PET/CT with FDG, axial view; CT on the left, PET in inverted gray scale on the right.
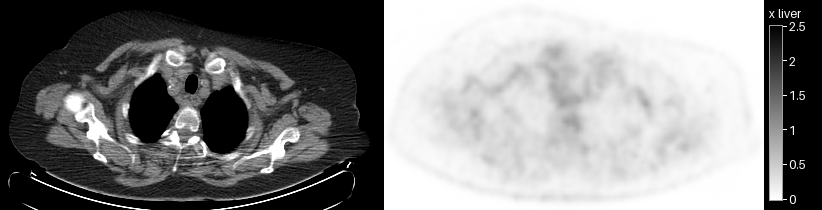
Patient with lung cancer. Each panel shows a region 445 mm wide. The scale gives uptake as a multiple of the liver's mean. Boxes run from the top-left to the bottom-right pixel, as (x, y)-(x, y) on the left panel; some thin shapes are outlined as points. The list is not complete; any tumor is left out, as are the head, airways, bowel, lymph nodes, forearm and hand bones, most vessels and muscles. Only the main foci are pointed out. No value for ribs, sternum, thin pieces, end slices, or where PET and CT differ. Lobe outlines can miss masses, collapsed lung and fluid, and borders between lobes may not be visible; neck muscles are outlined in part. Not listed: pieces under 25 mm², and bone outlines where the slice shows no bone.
Lower neck and top of the chest.
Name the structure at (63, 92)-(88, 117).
Right humerus.
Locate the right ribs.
At (141, 63)-(157, 84) and (123, 105)-(128, 117) and (165, 128)-(171, 134) and (127, 134)-(139, 143).
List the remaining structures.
Upper lobe of the left lung: (202, 87)-(247, 153); about 0.2 x liver
Left scapula: outline (287, 127) (296, 127) (299, 130) (298, 140) (286, 141) (283, 145) (284, 156) (274, 163) (271, 171) (263, 171) (271, 163) (270, 155) (262, 153) (251, 156) (272, 142); about 0.5 x liver
Right paraspinal muscles: (150, 146)-(175, 169); about 0.4 x liver
Left ribs: (233, 77)-(244, 100) and (241, 128)-(251, 142) and (199, 140)-(238, 159)
Right clavicle: (165, 50)-(184, 65); about 0.7 x liver
Vertebrae (parts of three levels): (182, 108)-(196, 116) and (175, 114)-(198, 131) and (161, 131)-(178, 144) and (190, 137)-(204, 156) and (177, 139)-(197, 147); about 0.9 x liver
Upper lobe of the right lung: (130, 75)-(176, 141); about 0.3 x liver
Left paraspinal muscles: (181, 148)-(201, 168); about 0.3 x liver
Right lobe of the thyroid: (178, 68)-(191, 79)
Left clavicle: (206, 58)-(224, 73); about 0.6 x liver
Right scapula: outline (89, 103) (93, 106) (95, 116) (107, 125) (106, 133) (114, 140) (126, 144) (129, 151) (101, 137) (100, 153) (105, 160) (94, 156) (97, 147) (86, 136) (89, 125) (76, 119); about 0.6 x liver